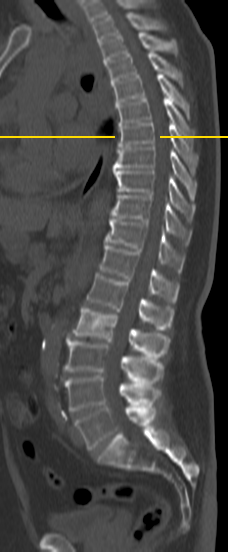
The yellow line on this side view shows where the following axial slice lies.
Level: T7.
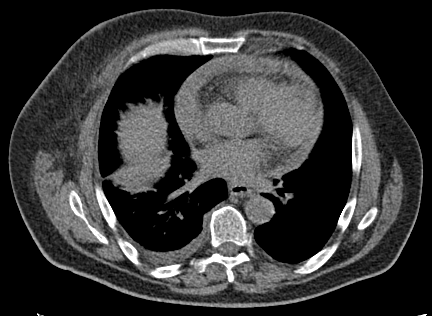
CT, axial slice, soft-tissue window.
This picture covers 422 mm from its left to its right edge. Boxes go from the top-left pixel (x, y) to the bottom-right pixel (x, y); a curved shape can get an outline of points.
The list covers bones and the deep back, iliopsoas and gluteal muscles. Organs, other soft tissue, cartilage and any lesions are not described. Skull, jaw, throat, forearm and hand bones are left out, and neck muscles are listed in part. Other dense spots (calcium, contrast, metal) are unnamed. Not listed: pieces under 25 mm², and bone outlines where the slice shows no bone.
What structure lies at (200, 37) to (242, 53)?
Sternum.
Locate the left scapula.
At (358, 208) to (376, 229).
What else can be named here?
Right scapula: outline (73, 191) (80, 200) (88, 223) (105, 238) (106, 242) (101, 241) (71, 208) (69, 195)
T7 vertebra: (211, 207) to (245, 246) and (195, 253) to (248, 272)
Right 7th rib: (152, 265) to (179, 277)
Left 7th rib: outline (331, 247) (335, 247) (335, 249) (320, 266) (310, 272) (296, 272) (317, 253)
Left deep back muscles: (236, 265) to (276, 284)
Left 6th rib: (337, 201) to (355, 230)
Part of T6: (226, 270) to (233, 281)
Right 5th rib: (97, 190) to (115, 227)
Right 6th rib: (120, 242) to (138, 263)
Left 5th rib: (353, 128) to (360, 172)
Right deep back muscles: (184, 265) to (224, 286)